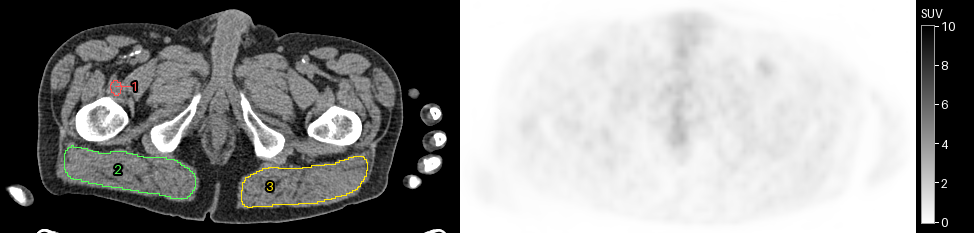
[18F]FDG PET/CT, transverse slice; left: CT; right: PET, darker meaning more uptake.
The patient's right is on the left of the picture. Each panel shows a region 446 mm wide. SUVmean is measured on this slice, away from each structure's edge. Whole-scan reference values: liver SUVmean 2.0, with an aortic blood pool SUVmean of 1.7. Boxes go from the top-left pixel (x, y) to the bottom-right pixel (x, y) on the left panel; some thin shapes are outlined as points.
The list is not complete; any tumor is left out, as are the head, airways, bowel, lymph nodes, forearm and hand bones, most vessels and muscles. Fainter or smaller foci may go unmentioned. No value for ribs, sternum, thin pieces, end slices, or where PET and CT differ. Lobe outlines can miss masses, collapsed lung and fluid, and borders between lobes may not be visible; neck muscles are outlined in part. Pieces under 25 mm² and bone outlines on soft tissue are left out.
Pelvic level.
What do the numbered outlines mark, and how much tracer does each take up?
1: right iliopsoas
2: right gluteus maximus, SUVmean about 0.6
3: left gluteus maximus, SUVmean about 0.6
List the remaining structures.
Left iliopsoas: (322, 93) to (331, 104)
Left inferior pubic (ischiopubic) ramus and ischium: (241, 93) to (284, 156); SUVmean about 0.7
Right inferior pubic (ischiopubic) ramus and ischium: outline (198, 94) (200, 98) (194, 115) (181, 131) (177, 146) (169, 152) (162, 152) (153, 143) (151, 130) (183, 113); SUVmean about 0.7
Left femur: (308, 106) to (361, 145); SUVmean about 0.8
Right femur: (75, 97) to (128, 141); SUVmean about 0.8